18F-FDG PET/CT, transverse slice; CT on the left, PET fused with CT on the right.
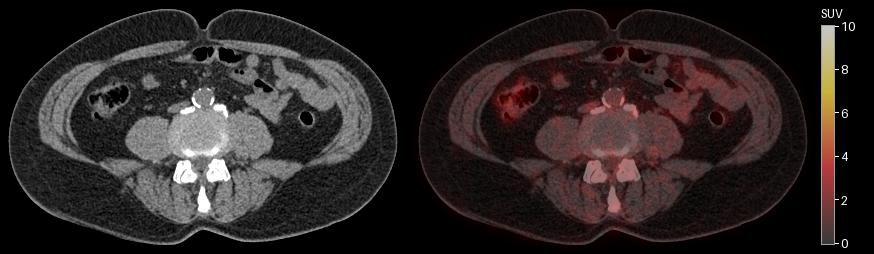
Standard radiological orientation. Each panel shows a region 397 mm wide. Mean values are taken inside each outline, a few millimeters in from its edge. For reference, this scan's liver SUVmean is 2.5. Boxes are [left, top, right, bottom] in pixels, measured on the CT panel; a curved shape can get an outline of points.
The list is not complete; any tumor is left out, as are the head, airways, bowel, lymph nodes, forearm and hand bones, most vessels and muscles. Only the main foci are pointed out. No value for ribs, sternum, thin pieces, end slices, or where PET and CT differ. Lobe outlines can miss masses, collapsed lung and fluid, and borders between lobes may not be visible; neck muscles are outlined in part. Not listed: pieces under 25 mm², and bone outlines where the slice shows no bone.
Abdominal level.
Aorta [192, 88, 211, 105]: SUVmean about 1.2, below the liver. The left deep back muscles are at [212, 169, 270, 219], SUVmean about 0.6. Right deep back muscles [134, 176, 195, 219]: SUVmean about 0.7. The left psoas is at [231, 113, 268, 156], SUVmean about 1.0. Right psoas [129, 117, 167, 158]: SUVmean about 0.8. Vertebrae (parts of two levels): [214, 105, 225, 115] and [183, 108, 191, 112] and [183, 148, 218, 155] and [209, 159, 230, 179] and [174, 160, 190, 182] and [206, 168, 222, 181] and [182, 169, 195, 182] and [197, 188, 208, 210].